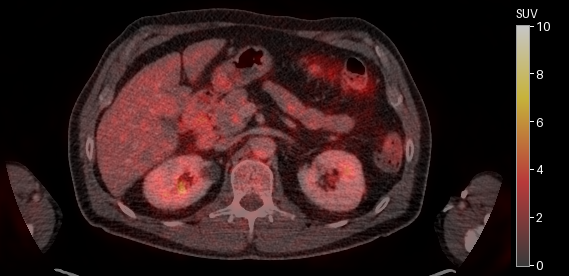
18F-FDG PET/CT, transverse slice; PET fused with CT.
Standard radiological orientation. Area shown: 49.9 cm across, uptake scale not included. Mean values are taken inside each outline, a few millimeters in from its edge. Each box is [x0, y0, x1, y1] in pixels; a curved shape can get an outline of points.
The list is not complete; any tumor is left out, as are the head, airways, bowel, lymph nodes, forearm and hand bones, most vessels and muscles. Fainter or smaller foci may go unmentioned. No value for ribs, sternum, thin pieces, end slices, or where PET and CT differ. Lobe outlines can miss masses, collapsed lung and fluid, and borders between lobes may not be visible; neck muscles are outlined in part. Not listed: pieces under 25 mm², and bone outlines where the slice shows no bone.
Abdomen.
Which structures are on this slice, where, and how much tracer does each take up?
Structures:
Gallbladder: [166, 120, 182, 130]
Left kidney: [297, 149, 364, 211]; SUVmean about 2.2, similar to the liver
Right kidney: [143, 155, 219, 208]; SUVmean about 2.5, above the liver
Liver: [97, 52, 191, 196] and [183, 38, 225, 80]; SUVmean about 2.0
Pancreas: [212, 89, 247, 134]; SUVmean about 1.7, similar to the liver
Stomach: [211, 46, 271, 93]; SUVmean about 1.5, below the liver
Aorta: [251, 137, 274, 157]; SUVmean about 1.9, similar to the liver
Inferior vena cava: [215, 135, 237, 150]
Portal and splenic vein: [240, 103, 254, 116]
Left deep back muscles: [257, 218, 325, 250]; SUVmean about 0.7
Right deep back muscles: [177, 220, 245, 248]; SUVmean about 0.8
Left psoas: [278, 191, 282, 197]
Right psoas: [221, 188, 227, 197]
Vertebra: outline 244,160 260,161 268,166 271,171 271,204 293,216 274,214 271,221 268,214 257,216 251,233 245,216 234,214 231,221 228,213 211,216 212,212 227,208 234,201 232,169; SUVmean about 2.0
Right ribs: [86, 137, 93, 157] and [118, 203, 134, 216] and [161, 222, 179, 225]
Left ribs: [392, 95, 400, 107] and [406, 140, 413, 159] and [375, 197, 388, 211] and [331, 220, 347, 227]
On PET there is increased uptake at [345, 167, 349, 174], in or next to the left kidney (peak SUV 4.5 in this picture). On PET there is increased uptake at [176, 180, 186, 195], in or next to the right kidney (peak SUV 5.2 in this picture).